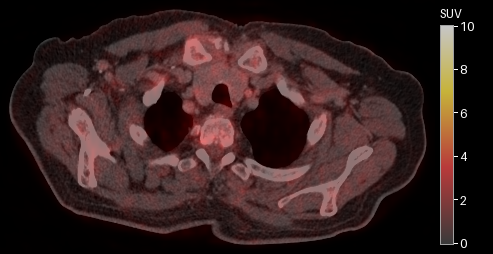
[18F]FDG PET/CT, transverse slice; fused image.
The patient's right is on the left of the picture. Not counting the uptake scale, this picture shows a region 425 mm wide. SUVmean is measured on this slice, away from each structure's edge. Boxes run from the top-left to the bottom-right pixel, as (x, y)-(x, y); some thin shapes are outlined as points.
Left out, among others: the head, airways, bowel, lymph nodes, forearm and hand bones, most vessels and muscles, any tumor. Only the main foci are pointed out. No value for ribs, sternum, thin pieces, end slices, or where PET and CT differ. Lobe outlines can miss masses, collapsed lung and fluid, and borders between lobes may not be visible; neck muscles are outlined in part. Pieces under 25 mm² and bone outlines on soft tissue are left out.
Lower neck and top of the chest.
Outlined structures:
- Upper lobe of the left lung: (243, 93)-(306, 167); mean SUV 0.5
- Upper lobe of the right lung: (146, 94)-(191, 148); mean SUV 0.6
- Left lobe of the thyroid: (219, 63)-(247, 100); mean SUV 1.4
- Right lobe of the thyroid: (193, 63)-(218, 105); mean SUV 1.4
- Left paraspinal muscles: (216, 171)-(246, 198); mean SUV 1.0
- Right paraspinal muscles: (176, 165)-(208, 193); mean SUV 1.1
- Left clavicle: (239, 46)-(267, 73); mean SUV 1.5
- Right clavicle: (180, 38)-(211, 65); mean SUV 2.0
- Left scapula: outline (363, 145) (370, 147) (371, 153) (352, 167) (339, 187) (334, 213) (321, 214) (322, 195) (315, 191) (299, 193) (281, 205) (295, 193) (336, 178) (343, 171) (351, 151); mean SUV 1.2
- Right scapula: (68, 108)-(111, 186); mean SUV 1.3
- Sternum: (209, 38)-(221, 47)
- Vertebrae (parts of two levels): (201, 119)-(232, 145) and (196, 151)-(232, 176) and (223, 153)-(234, 159) and (178, 159)-(195, 170) and (232, 163)-(248, 179); mean SUV 2.0
- Right ribs: (142, 83)-(161, 105) and (130, 125)-(146, 144) and (153, 156)-(178, 164)
- Left ribs: (278, 80)-(303, 104) and (307, 114)-(325, 144) and (245, 159)-(308, 181)